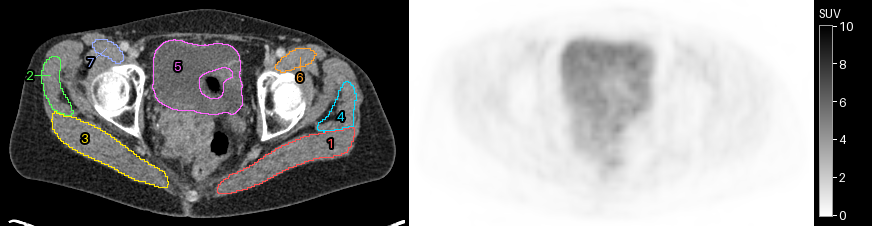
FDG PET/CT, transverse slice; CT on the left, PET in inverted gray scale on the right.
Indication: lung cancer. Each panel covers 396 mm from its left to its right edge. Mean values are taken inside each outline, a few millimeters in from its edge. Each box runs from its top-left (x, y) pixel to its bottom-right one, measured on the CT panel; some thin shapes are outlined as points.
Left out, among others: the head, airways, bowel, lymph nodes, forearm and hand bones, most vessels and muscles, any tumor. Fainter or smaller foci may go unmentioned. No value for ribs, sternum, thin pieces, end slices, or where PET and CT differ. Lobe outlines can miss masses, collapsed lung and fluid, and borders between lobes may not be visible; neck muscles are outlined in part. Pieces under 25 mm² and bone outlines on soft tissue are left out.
Pelvic level.
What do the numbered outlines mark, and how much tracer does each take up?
1: left gluteus maximus, SUVmean 0.6
2: right gluteus medius, SUVmean 0.8
3: right gluteus maximus, SUVmean 0.6
4: left gluteus medius, SUVmean 0.8
5: urinary bladder, peak SUV 5.3 in this picture
6: left iliopsoas, SUVmean 1.0
7: right iliopsoas, SUVmean 0.8
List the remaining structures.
Left external iliac or femoral artery: (275, 48) to (284, 56)
Right external iliac or femoral artery: (120, 42) to (128, 50)
Left external iliac or femoral vein: (265, 54) to (276, 67)
Right external iliac or femoral vein: (128, 47) to (139, 58)
Left gluteus minimus: (305, 73) to (334, 123); SUVmean 0.7
Right gluteus minimus: (66, 61) to (91, 110); SUVmean 0.9
Left ilium and acetabulum: (257, 70) to (304, 140); SUVmean 0.5
Right hip bone around the acetabulum: (98, 64) to (145, 136); SUVmean 0.7
Coccyx or lowest sacrum: (186, 191) to (197, 200)
Left femur: (272, 80) to (304, 112)
Right femur: (92, 69) to (129, 111); SUVmean 0.5
Increased uptake in or close to the urinary bladder lies at (154, 43) to (235, 80), (178, 89) to (197, 104) and (223, 80) to (231, 88); highest among them: peak SUV 5.3 in this picture.